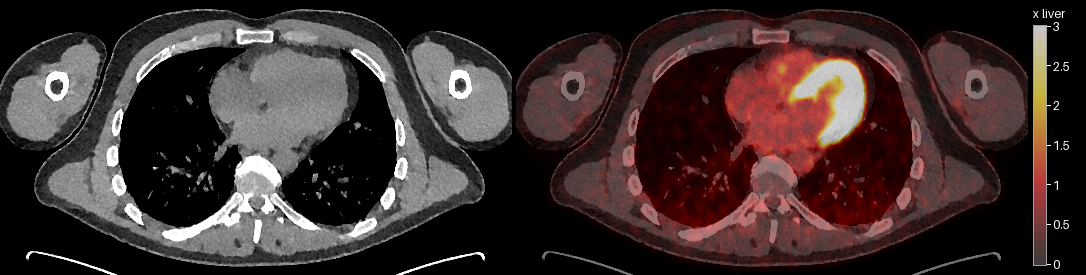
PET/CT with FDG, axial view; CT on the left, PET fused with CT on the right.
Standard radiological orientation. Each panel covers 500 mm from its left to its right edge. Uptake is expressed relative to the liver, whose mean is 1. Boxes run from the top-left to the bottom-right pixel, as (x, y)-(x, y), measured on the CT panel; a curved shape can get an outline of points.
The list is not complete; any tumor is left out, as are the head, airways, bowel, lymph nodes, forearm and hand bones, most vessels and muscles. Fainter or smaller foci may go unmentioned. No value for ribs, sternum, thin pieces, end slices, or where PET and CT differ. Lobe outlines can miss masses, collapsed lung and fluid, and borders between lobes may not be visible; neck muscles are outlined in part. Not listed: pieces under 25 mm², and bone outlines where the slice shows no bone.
Chest.
Left lower lobe at (282, 144)-(395, 226). Right lower lobe at (118, 126)-(240, 226). Right middle lobe at (121, 48)-(243, 142). Left upper lobe (322, 52)-(397, 159): mean uptake 0.3 times the liver's. Myocardium outline (315, 58) (333, 58) (342, 64) (348, 79) (348, 101) (344, 115) (333, 129) (309, 137) (304, 132) (319, 126) (337, 105) (340, 94) (337, 73) (330, 66) (318, 66) (304, 75) (290, 91) (271, 100) (269, 96) (284, 78): above 3 times the liver's mean, the top of the scale. Left atrium (232, 110)-(303, 146): mean uptake 0.8 times the liver's. The right atrium is at (209, 69)-(263, 121), mean uptake 0.8 times the liver's. The left ventricle is at (271, 66)-(339, 131), mean uptake 2.3 times the liver's. Right ventricle, (244, 49)-(314, 97), mean uptake 1.1 times the liver's. Aorta (273, 149)-(298, 173): mean uptake 0.8 times the liver's. Left deep back muscles (263, 219)-(313, 248): mean uptake 0.4 times the liver's. The right deep back muscles are at (203, 218)-(253, 249), mean uptake 0.4 times the liver's. The left humerus is at (450, 69)-(472, 99), mean uptake 0.1 times the liver's. Right humerus (44, 71)-(68, 100): mean uptake 0.1 times the liver's. Sternum: (237, 29)-(273, 43). Vertebrae (parts of two levels): (252, 157)-(275, 174) and outline (247, 192) (255, 194) (248, 198) (251, 211) (244, 213) (232, 225) (224, 225) (226, 218) (241, 205) (244, 194) and (258, 194)-(284, 223) and (253, 223)-(260, 243). Right ribs: outline (167, 47) (170, 47) (168, 50) (170, 55) (158, 61) (137, 83) (135, 79) (141, 67) and (112, 110)-(122, 135) and (107, 147)-(117, 166) and (114, 176)-(125, 195) and outline (235, 193) (240, 195) (240, 201) (222, 222) (180, 240) (164, 235) (169, 230) (185, 229) (205, 221) (225, 206) and (126, 204)-(143, 225). Left ribs: (352, 50)-(385, 83) and (395, 121)-(404, 146) and (394, 158)-(407, 178) and (380, 189)-(393, 209) and outline (276, 193) (287, 206) (318, 229) (309, 229) (291, 220) (274, 203) (272, 198) and (348, 219)-(374, 237).